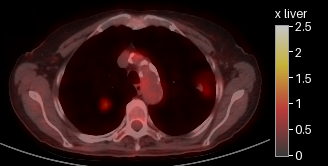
FDG PET/CT, axial slice; fused image.
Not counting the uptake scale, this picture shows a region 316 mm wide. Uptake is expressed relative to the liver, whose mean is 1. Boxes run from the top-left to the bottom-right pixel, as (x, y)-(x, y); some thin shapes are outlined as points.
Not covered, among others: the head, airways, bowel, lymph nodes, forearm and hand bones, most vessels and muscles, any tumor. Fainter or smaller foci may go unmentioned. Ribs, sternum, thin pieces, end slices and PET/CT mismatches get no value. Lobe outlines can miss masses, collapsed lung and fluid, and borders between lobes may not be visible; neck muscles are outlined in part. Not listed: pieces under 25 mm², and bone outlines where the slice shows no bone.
Chest.
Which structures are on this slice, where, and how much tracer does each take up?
| Structure | Location | Uptake |
|---|---|---|
| left lower lobe | (152, 118)-(193, 133) | - |
| left upper lobe | (132, 27)-(215, 127) | mean uptake 0.1 times the liver's |
| right upper lobe | (59, 27)-(135, 135) | mean uptake 0.1 times the liver's |
| aorta | (143, 69)-(161, 103) | mean uptake 0.6 times the liver's |
| left deep back muscles | (141, 137)-(158, 147) | - |
| right deep back muscles | (115, 137)-(133, 149) | - |
| left scapula | (204, 90)-(243, 143) | - |
| right scapula | outline (30, 91) (38, 94) (46, 118) (60, 132) (70, 146) (64, 145) (60, 134) (46, 121) (40, 104) (30, 96) | - |
| sternum | (126, 16)-(147, 28) | - |
| vertebrae (parts of two levels) | (114, 101)-(159, 141) and (135, 142)-(138, 149) | - |
| right ribs | (89, 32)-(96, 37) and (57, 67)-(63, 84) and (55, 99)-(64, 119) and outline (124, 118) (124, 124) (111, 139) (86, 141) (78, 136) (79, 134) (103, 136) (116, 129) | - |
| left ribs | (173, 28)-(184, 36) and (207, 57)-(214, 69) and (216, 83)-(221, 99) and (181, 115)-(212, 137) and (148, 118)-(156, 128) | - |